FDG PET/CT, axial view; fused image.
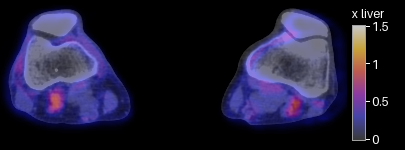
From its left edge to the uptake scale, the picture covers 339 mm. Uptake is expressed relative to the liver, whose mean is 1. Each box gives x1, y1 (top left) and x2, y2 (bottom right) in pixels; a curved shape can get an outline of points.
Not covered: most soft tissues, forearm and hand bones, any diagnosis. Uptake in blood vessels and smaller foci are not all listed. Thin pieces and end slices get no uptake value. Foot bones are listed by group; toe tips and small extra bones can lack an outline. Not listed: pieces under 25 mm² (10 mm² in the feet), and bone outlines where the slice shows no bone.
At or near the knees.
| Structure | Location | Uptake |
|---|---|---|
| left femur | x1=246 y1=32 x2=329 y2=98 | mean uptake 0.1 times the liver's |
| right femur | x1=24 y1=36 x2=98 y2=89 | mean uptake 0.1 times the liver's |
| left patella | x1=282 y1=12 x2=326 y2=37 | mean uptake 0.2 times the liver's |
| right patella | x1=33 y1=13 x2=76 y2=36 | mean uptake 0.1 times the liver's |